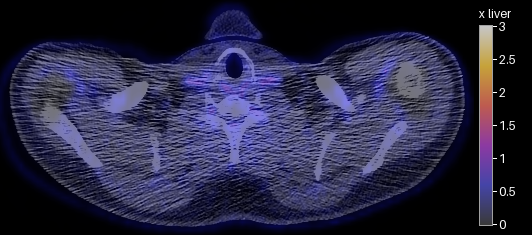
FDG PET/CT, axial slice; fused image.
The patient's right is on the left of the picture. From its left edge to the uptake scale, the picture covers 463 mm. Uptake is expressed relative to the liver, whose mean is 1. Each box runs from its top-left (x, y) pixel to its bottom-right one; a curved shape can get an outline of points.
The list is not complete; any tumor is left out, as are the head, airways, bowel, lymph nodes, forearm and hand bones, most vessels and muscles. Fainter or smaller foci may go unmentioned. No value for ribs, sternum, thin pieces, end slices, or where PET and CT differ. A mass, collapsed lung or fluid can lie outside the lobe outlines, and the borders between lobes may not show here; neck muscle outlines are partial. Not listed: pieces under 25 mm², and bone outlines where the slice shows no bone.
The slice passes through the lower neck.
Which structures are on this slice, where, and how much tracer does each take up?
Anatomy and uptake:
Left deep back muscles (part): (243, 133) to (275, 172); mean uptake 0.4 times the liver's
Right deep back muscles (part): (193, 131) to (226, 169); mean uptake 0.3 times the liver's
Left clavicle: (316, 74) to (354, 111); mean uptake 0.3 times the liver's
Right clavicle: (92, 80) to (148, 112); mean uptake 0.3 times the liver's
Left humerus: (391, 58) to (426, 102); mean uptake 0.1 times the liver's
Left scapula: outline (404, 120) (407, 121) (406, 129) (388, 149) (380, 164) (363, 173) (385, 134) and (351, 91) to (389, 111) and (316, 135) to (333, 175); mean uptake 0.3 times the liver's
Right scapula: outline (60, 77) (67, 78) (73, 88) (65, 99) (65, 114) (101, 168) (92, 167) (48, 126) (41, 115) (48, 89) and (153, 147) to (157, 165); mean uptake 0.2 times the liver's
Cervical vertebrae (parts of two levels): (215, 96) to (248, 115) and (243, 106) to (248, 113) and outline (256, 111) (269, 113) (243, 131) (234, 161) (230, 158) (230, 143) (223, 129) (200, 119) (203, 114) (217, 116) (230, 128) (235, 128); mean uptake 0.5 times the liver's